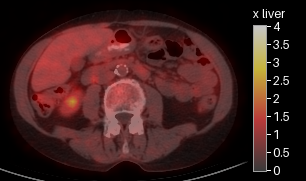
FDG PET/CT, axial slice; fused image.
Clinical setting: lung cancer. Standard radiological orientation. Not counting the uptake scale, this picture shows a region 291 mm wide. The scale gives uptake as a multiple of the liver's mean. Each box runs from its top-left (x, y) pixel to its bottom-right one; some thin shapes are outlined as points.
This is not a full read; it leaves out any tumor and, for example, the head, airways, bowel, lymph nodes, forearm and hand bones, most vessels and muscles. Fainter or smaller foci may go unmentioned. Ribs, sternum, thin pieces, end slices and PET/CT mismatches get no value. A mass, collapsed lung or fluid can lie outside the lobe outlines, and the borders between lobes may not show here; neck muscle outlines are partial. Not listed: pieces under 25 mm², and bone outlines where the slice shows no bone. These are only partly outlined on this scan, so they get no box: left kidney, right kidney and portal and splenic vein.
Abdominal level.
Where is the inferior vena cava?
At (97, 71) to (113, 83).
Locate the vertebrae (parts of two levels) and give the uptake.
At (102, 80) to (144, 136) and (129, 123) to (137, 132) and (111, 124) to (119, 134) and (123, 143) to (127, 152); mean uptake 0.9 times the liver's.
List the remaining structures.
Aorta: (115, 64) to (127, 75)
Right deep back muscles: (72, 132) to (120, 162); mean uptake 0.5 times the liver's
Right psoas: (82, 85) to (99, 118); mean uptake 0.6 times the liver's
Stomach: (113, 29) to (135, 51)
Left psoas: (146, 88) to (162, 120); mean uptake 0.5 times the liver's
Gallbladder: (70, 57) to (83, 70)
Left deep back muscles: (131, 130) to (177, 159); mean uptake 0.4 times the liver's
Liver: outline (81, 27) (109, 29) (113, 32) (112, 37) (89, 54) (78, 56) (77, 51) (72, 52) (67, 59) (67, 80) (34, 90) (31, 84) (32, 75) (43, 52) (59, 36); mean uptake on this slice 1.0 times the whole liver's mean
On PET there is increased uptake at (69, 99) to (75, 104), in or next to the right kidney (peak uptake 2.5 times the liver's mean).